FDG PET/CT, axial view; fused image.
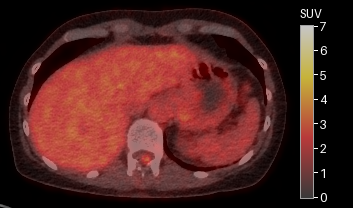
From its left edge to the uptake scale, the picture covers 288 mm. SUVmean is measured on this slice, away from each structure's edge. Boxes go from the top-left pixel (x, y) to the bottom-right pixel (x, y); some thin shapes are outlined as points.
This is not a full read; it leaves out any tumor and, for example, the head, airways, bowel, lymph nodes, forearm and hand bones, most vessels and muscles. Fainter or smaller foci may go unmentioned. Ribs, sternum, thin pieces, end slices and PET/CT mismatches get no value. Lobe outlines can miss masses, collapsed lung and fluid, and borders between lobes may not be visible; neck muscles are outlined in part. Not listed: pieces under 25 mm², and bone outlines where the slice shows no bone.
Level of the lung bases and upper abdomen.
Structures:
- Left kidney: (175, 139) to (190, 153)
- Liver: (29, 43) to (199, 168); SUVmean about 2.7
- Left lower lobe: (242, 57) to (264, 87) and (165, 142) to (194, 168)
- Right lower lobe: outline (77, 40) (84, 40) (88, 47) (55, 68) (40, 83) (29, 104) (35, 74) (41, 63) (60, 46)
- Right middle lobe: (83, 39) to (100, 45)
- Left upper lobe: (215, 35) to (251, 59)
- Spleen: (189, 100) to (259, 164); SUVmean about 2.0, below the liver
- Stomach: (166, 55) to (236, 130); SUVmean about 1.7, below the liver
- Aorta: (148, 102) to (171, 122); SUVmean about 2.2, below the liver
- Left deep back muscles: (149, 168) to (195, 188); SUVmean about 0.8
- Right deep back muscles: (100, 167) to (138, 187); SUVmean about 0.9
- Vertebra: (127, 120) to (162, 174)
- Right ribs: (32, 64) to (39, 73) and (25, 94) to (29, 105) and (23, 122) to (28, 134) and (43, 158) to (55, 168) and (88, 171) to (97, 176)
- Left ribs: (259, 60) to (266, 68) and (266, 90) to (271, 99) and (264, 118) to (269, 130) and (239, 152) to (251, 164) and (194, 172) to (206, 177)